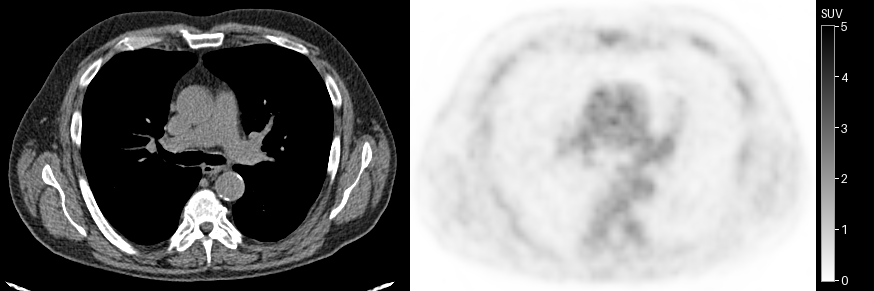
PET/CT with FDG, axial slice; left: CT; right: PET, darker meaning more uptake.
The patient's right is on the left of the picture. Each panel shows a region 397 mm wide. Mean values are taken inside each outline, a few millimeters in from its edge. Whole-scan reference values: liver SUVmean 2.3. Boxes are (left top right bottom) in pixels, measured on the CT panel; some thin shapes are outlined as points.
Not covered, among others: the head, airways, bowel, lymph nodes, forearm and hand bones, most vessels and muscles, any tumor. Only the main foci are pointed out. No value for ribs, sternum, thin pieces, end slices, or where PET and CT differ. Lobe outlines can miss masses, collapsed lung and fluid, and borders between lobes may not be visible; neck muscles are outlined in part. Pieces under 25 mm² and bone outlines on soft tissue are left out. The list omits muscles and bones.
Chest.
The left lower lobe is at (233 164 309 240), SUVmean 0.4, well below the liver. Right lower lobe, outline 195,168 200,169 200,177 181,206 172,234 152,244 130,239 125,232 134,231 149,220 185,179 187,169, SUVmean 0.4, well below the liver. The left upper lobe is at (204 44 332 204), SUVmean 0.3, well below the liver. The right upper lobe is at (82 49 195 233), SUVmean 0.3, well below the liver. Aorta (176 88 212 122) and (215 171 244 200): SUVmean 1.8, below the liver. The pulmonary artery is at outline 224,89 235,97 238,136 257,149 258,159 254,163 241,162 230,156 220,143 181,150 168,147 173,138 187,134 212,116 216,94, SUVmean 1.7, below the liver.